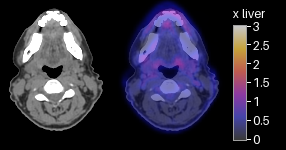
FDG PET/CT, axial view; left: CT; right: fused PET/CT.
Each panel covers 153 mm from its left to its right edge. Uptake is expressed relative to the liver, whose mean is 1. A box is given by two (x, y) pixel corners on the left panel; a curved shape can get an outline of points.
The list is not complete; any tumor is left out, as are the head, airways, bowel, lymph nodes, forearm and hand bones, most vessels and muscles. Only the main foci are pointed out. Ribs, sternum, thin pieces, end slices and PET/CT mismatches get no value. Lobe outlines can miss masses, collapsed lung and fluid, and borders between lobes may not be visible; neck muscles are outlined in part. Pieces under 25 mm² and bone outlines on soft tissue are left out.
Level of the middle cervical spine.
Outlined structures:
Cervical vertebrae (parts of two levels): (44, 79)-(61, 93) and (66, 89)-(73, 93) and (63, 93)-(73, 97) and (36, 95)-(46, 99); about 0.4 x liver